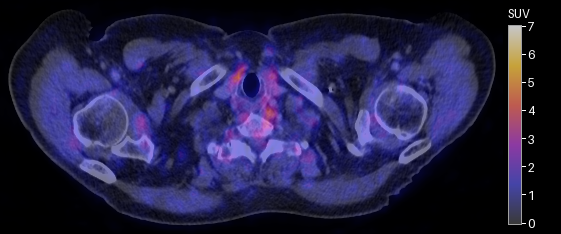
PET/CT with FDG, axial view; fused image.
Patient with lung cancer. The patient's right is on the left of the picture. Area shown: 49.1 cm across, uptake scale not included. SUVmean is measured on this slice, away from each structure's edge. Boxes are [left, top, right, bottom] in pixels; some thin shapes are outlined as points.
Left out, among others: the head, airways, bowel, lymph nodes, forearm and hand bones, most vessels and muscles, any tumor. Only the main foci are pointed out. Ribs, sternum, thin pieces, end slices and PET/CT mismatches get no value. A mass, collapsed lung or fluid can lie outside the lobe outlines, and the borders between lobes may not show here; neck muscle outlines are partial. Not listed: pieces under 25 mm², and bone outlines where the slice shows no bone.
Level of the lower cervical spine.
The left thyroid lobe is at [260, 77, 275, 92]. Right thyroid lobe at [229, 81, 237, 91]. Left deep back muscles (part) [266, 155, 294, 183]: SUVmean 1.1. The right deep back muscles (part) are at [220, 159, 248, 184], SUVmean 1.1. Left clavicle, [279, 68, 321, 104] and [348, 144, 364, 155], SUVmean 1.4. Right clavicle, [191, 64, 226, 94], SUVmean 1.0. The left humerus is at [374, 85, 427, 140], SUVmean 0.9. Right humerus [74, 94, 128, 147]: SUVmean 0.8. Left scapula, [355, 111, 388, 151] and [399, 140, 429, 164], SUVmean 1.0. Right scapula, [109, 135, 153, 162] and [81, 160, 115, 183], SUVmean 1.0. Vertebrae (parts of two levels) [237, 113, 273, 137] and [219, 141, 247, 158] and [269, 141, 299, 155] and [260, 144, 278, 161] and [240, 148, 256, 163]: SUVmean 1.9. Right rib at [207, 143, 219, 152]. Left rib at [299, 141, 307, 147].
There is a focus of increased uptake in the lower neck, right of the midline, next to the right thyroid lobe (peak SUV 4.4 in this picture), at [233, 67, 243, 82]. Focal uptake in the lower neck, left of the midline, next to the spine, at [265, 107, 274, 121]: peak SUV 3.9 in this picture.